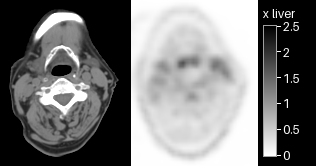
18F-FDG PET/CT, transverse slice; left: CT; right: PET, darker meaning more uptake.
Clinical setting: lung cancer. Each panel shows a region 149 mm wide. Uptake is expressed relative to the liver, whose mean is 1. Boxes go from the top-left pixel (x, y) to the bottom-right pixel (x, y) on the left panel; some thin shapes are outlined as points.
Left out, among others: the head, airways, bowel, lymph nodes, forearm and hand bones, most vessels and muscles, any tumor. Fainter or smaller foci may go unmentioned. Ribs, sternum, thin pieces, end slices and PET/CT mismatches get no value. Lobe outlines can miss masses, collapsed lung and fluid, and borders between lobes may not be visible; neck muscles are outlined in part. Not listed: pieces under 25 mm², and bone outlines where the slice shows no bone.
Level of the middle cervical spine.
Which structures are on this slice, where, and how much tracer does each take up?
Cervical vertebra: outline (60, 78) (74, 85) (83, 83) (88, 86) (85, 89) (81, 89) (79, 85) (74, 86) (77, 91) (85, 93) (86, 97) (75, 101) (61, 117) (61, 110) (51, 103) (43, 104) (42, 96) (37, 93) (42, 87) (49, 87); mean uptake 0.7 times the liver's
A focus of increased uptake lies at the level of the middle of the neck, right of the midline, in front of the spine, at (48, 60) to (54, 66); peak uptake 1.7 times the liver's mean.